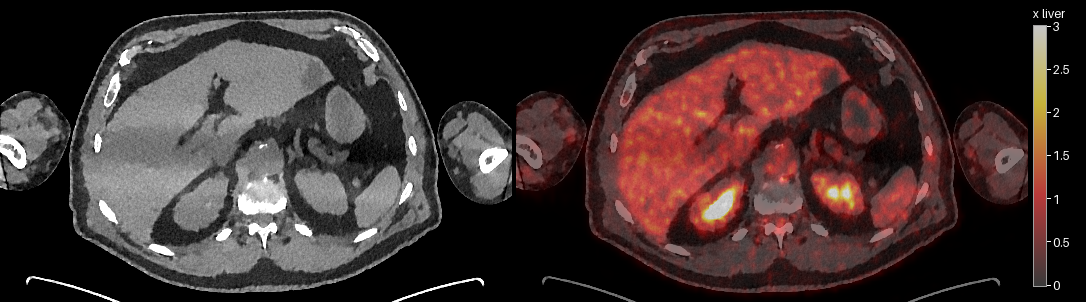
PET/CT with FDG, axial slice; left: CT; right: fused PET/CT.
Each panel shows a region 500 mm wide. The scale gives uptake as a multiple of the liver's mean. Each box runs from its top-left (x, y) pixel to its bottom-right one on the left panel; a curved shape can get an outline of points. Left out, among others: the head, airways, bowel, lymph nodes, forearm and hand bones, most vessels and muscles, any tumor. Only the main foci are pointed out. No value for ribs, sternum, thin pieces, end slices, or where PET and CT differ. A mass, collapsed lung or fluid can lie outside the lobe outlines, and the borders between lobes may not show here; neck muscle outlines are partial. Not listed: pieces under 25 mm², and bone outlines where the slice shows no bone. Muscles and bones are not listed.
The slice passes through the abdomen.
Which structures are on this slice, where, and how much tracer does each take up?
Outlined structures:
Left adrenal: (287, 147) to (301, 163)
Left kidney: (295, 170) to (349, 213); about 1.6 x liver
Right kidney: (172, 173) to (228, 229); above the display maximum of 3 x liver
Liver: (98, 39) to (331, 239); here 1.0 times the whole liver's mean
Pancreas: (318, 145) to (346, 164) and (310, 136) to (317, 141)
Spleen: (356, 168) to (400, 226); about 0.8 x liver
Stomach with its contents: (325, 84) to (364, 141); about 0.4 x liver
Aorta: (249, 145) to (280, 175); about 0.7 x liver
IVC: (213, 142) to (237, 164); about 0.8 x liver
Portal or splenic vein: (187, 116) to (215, 147) and (305, 142) to (317, 153); about 0.7 x liver
Increased uptake in or close to the left kidney lies at (312, 184) to (335, 199); peak above the display maximum of 3 x liver. On PET there is increased uptake at (187, 189) to (218, 220), in or next to the right kidney (peak above the display maximum of 3 x liver).